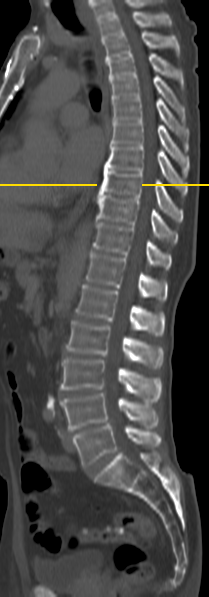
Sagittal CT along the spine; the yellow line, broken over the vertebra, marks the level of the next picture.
Level: T9.
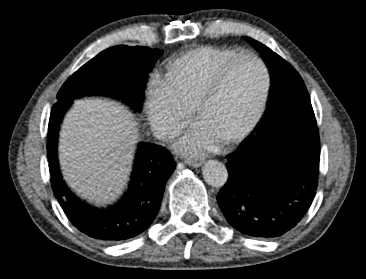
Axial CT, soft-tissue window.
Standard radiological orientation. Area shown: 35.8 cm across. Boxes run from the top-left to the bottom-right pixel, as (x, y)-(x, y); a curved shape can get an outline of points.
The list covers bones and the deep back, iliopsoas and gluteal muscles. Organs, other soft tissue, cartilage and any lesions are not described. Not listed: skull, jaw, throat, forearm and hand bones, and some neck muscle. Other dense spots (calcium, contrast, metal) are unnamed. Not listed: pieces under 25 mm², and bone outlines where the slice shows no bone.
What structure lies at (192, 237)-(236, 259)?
Left deep back muscles.
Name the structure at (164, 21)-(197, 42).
Sternum.
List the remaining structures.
Left 7th rib: (320, 146)-(327, 174)
Left 6th rib: (311, 92)-(321, 123)
Left 8th rib: (306, 192)-(321, 222)
Part of T8: (184, 240)-(191, 258)
Right 8th rib: (52, 201)-(71, 231)
Left 9th rib: (241, 239)-(276, 250) and (224, 228)-(232, 238)
Right 6th rib: (40, 104)-(48, 137)
Left 5th rib: (266, 38)-(284, 57)
Right 7th rib: (42, 157)-(48, 182)
Right 5th rib: (72, 45)-(95, 71)
Right deep back muscles: (145, 237)-(184, 257)
Right 9th rib: (105, 238)-(143, 254) and (148, 224)-(159, 238)
T9 vertebra: (155, 171)-(226, 244)